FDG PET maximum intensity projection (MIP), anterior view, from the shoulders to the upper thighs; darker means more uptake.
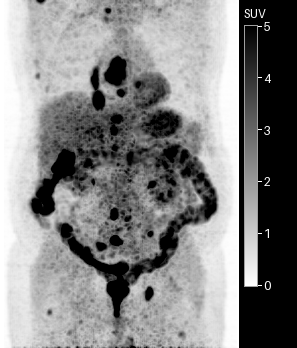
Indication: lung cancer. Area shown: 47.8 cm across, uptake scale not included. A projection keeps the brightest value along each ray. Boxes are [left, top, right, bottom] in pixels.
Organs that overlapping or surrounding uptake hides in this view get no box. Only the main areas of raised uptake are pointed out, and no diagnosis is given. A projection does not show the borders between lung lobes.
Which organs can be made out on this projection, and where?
Visible uptake, head to foot:
Heart: [100, 64, 173, 117]; peak over SUV 5, where the scale ends
Liver: [35, 90, 156, 189]; projected value about SUV 3.1
Right kidney: [71, 154, 101, 198]; peak over SUV 5, where the scale ends
Left kidney: [145, 151, 183, 212]; peak over SUV 5, where the scale ends
Urinary bladder: [103, 272, 136, 306]; peak over SUV 5, where the scale ends
Increased uptake in the chest, near the midline covers [102, 55, 129, 84] (peak over SUV 5, where the scale ends). An area of increased uptake lies in the right lung field, in or next to the right lower lobe, covering [89, 65, 106, 111]; peak over SUV 5, where the scale ends. Focal uptake over the left hip bone, at [144, 286, 153, 300]: peak over SUV 5, where the scale ends. Focal uptake over the spine, at [107, 207, 119, 220]: peak over SUV 5, where the scale ends. There is a focus of increased uptake over the spine (peak over SUV 5, where the scale ends), at [109, 125, 120, 136]. There is a focus of increased uptake over the spine (peak over SUV 5, where the scale ends), at [110, 112, 123, 124].
Further increased uptake at [141, 214, 199, 273], [66, 235, 129, 286] and [192, 172, 216, 219] (highest among them: peak over SUV 5, where the scale ends) lies outside the named organs, though on this projection it may overlap them. There is also increased uptake at [30, 147, 79, 216], [159, 143, 181, 163] and [127, 262, 148, 279] on this projection (highest among them: peak over SUV 5, where the scale ends).